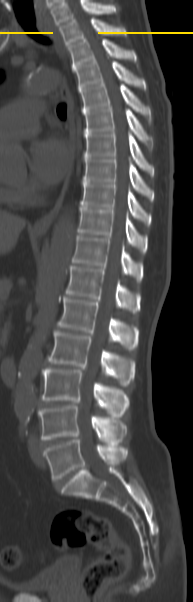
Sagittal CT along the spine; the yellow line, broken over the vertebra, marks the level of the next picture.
The line crosses the T2 vertebral body.
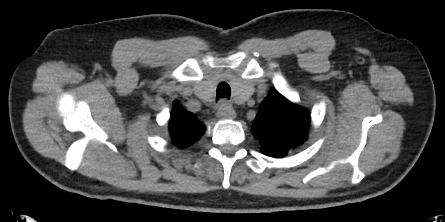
Transverse CT slice, soft-tissue window.
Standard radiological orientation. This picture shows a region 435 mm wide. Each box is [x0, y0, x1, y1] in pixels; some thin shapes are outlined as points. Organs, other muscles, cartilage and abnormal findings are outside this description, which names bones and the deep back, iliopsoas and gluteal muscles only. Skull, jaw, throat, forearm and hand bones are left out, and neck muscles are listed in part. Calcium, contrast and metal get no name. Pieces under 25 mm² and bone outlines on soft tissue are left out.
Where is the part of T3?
At [247, 160, 263, 171] and [236, 149, 245, 154].
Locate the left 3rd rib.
Outline 317,142 320,143 310,156 289,167 265,166 252,153 273,158 290,157.
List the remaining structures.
Right 2nd rib: [150, 138, 166, 151]
T2 vertebra: [213, 120, 243, 143] and outline 211,149 226,158 232,158 236,154 245,154 232,163 229,169 227,187 223,186 224,167 217,158 209,153
Left 2nd rib: [311, 105, 323, 127]
Left scapula: outline 375,115 380,115 381,120 368,129 358,158 358,167 363,174 361,179 354,182 353,167 341,163 305,180 315,169 349,156 360,141 363,119
Right deep back muscles: [188, 158, 222, 183]
Left 1st rib: [275, 78, 298, 103]
Right scapula: [63, 101, 113, 168]
Sternum: [228, 53, 246, 66] and [205, 58, 213, 65]
Left clavicle: [242, 59, 264, 78]
Right humerus: [56, 92, 79, 119]
Right clavicle: [169, 59, 201, 80]
Left deep back muscles: [232, 162, 262, 186]
Right 1st rib: [157, 110, 169, 125]